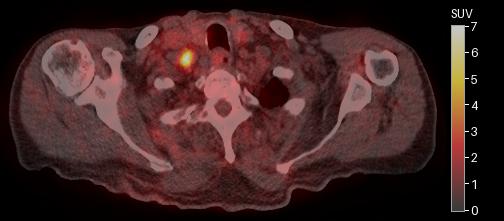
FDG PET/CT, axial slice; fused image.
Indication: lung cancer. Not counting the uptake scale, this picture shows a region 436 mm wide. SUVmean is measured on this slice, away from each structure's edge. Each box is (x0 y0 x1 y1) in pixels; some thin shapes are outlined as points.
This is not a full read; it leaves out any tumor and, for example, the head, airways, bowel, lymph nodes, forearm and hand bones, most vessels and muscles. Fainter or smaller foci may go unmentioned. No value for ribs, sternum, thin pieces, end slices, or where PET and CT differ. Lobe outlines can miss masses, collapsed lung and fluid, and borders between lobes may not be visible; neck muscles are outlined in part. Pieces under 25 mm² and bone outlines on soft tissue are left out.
Lower neck and top of the chest.
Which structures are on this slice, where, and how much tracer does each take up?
| Structure | Location | Uptake |
|---|---|---|
| left upper lobe | (261 79 286 106) | - |
| left thyroid lobe | (228 24 242 42) | - |
| right thyroid lobe | (191 23 206 46) | SUVmean 1.6 |
| left deep back muscles | (234 122 264 158) | SUVmean 1.1 |
| right deep back muscles | (188 122 221 157) | SUVmean 0.9 |
| left clavicle | (270 20 292 39) | SUVmean 0.6 |
| right clavicle | (136 26 157 48) | SUVmean 0.6 |
| left humerus | (364 50 398 85) | SUVmean 0.5 |
| right humerus | (42 40 94 96) | SUVmean 0.7 |
| left scapula | outline 354,73 370,85 369,100 359,110 343,116 329,146 319,147 306,161 294,162 286,172 280,171 278,163 294,159 333,129 350,75 | SUVmean 0.7 |
| right scapula | outline 106,48 120,55 124,86 118,108 125,131 137,146 168,162 170,168 155,169 100,119 92,104 75,102 95,76 106,78 111,74 111,67 103,56 | SUVmean 0.8 |
| vertebrae (parts of two levels) | (204 71 240 98) and outline 234,96 252,115 239,121 230,133 233,160 228,161 219,130 209,120 188,124 187,119 194,111 203,110 210,99 215,99 212,106 216,114 226,118 233,109 228,98 | SUVmean 1.4 |
| right ribs | (154 78 173 88) and (162 106 195 123) | - |
| left ribs | (273 67 292 78) and (241 90 258 103) and (284 99 303 114) | - |
Focal uptake in the lower neck or upper chest, right of the midline, at (179 48 192 67): peak above SUV 7, the top of the scale.